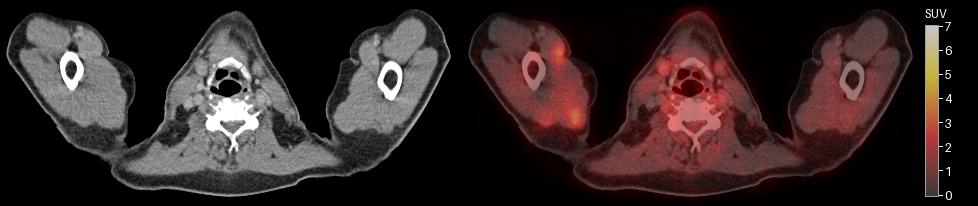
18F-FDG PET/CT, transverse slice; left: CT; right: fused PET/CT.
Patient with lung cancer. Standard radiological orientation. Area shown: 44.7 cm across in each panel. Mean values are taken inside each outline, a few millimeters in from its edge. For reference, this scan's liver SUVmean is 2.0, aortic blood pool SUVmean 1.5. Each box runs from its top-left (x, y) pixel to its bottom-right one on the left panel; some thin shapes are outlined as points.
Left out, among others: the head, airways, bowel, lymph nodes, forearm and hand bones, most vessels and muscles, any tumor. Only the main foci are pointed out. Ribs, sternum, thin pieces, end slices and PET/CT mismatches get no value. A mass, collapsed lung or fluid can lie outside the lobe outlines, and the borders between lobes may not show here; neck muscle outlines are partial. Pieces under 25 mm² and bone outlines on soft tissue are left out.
Level of the middle cervical spine.
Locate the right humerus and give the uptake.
At (61, 52) to (83, 91); SUVmean 1.2.
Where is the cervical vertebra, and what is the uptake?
At (206, 101) to (259, 148); SUVmean 1.6.
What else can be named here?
Left humerus: (378, 62) to (401, 101); SUVmean 0.6
Focal uptake in the right arm or shoulder, at (107, 109) to (117, 124): peak SUV 3.5 in this picture. A focus of increased uptake lies in the right arm or shoulder, at (93, 48) to (100, 60); peak SUV 3.2 in this picture.